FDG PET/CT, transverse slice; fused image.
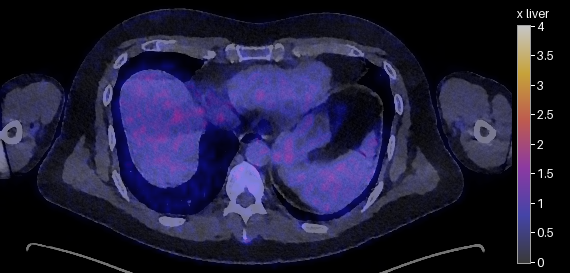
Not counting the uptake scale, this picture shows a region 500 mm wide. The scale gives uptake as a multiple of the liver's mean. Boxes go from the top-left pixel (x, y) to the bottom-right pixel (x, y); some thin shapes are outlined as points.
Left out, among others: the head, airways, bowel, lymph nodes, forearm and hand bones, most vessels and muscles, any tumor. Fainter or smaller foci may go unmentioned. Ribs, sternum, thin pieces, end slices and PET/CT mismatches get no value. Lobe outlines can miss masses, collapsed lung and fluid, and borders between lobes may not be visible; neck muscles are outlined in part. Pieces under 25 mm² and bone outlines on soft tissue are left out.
Lower chest and upper abdomen.
The liver is at (120, 71) to (205, 188), here 0.9 times the whole liver's mean. Left lower lobe: outline (382, 91) (392, 94) (395, 110) (375, 185) (361, 202) (341, 216) (326, 220) (302, 220) (293, 216) (279, 197) (302, 212) (318, 217) (334, 215) (360, 198) (375, 179) (384, 146) (385, 101). Right lower lobe, outline (116, 81) (122, 81) (117, 92) (117, 111) (126, 156) (137, 176) (158, 192) (182, 189) (195, 179) (201, 168) (202, 137) (207, 132) (212, 129) (230, 131) (237, 138) (237, 150) (226, 167) (223, 183) (214, 197) (197, 212) (164, 214) (155, 211) (136, 199) (127, 188) (120, 174) (113, 130) (112, 95), mean uptake 0.5 times the liver's. Right middle lobe (116, 51) to (201, 80): mean uptake 0.2 times the liver's. Left upper lobe: (364, 63) to (390, 91). Spleen, (278, 132) to (377, 211), mean uptake 0.9 times the liver's. Stomach, (275, 112) to (331, 163), mean uptake 0.8 times the liver's. Myocardium at (272, 62) to (330, 121). Left ventricle, (306, 69) to (323, 91), mean uptake 0.6 times the liver's. The right ventricle is at (228, 64) to (305, 109), mean uptake 0.8 times the liver's. Aorta, (245, 141) to (271, 165), mean uptake 0.9 times the liver's. The inferior vena cava is at (212, 111) to (237, 135), mean uptake 1.0 times the liver's. Left deep back muscles, (251, 216) to (302, 240), mean uptake 0.3 times the liver's. The right deep back muscles are at (186, 215) to (240, 237), mean uptake 0.3 times the liver's. The left humerus is at (474, 120) to (496, 142), mean uptake 0.2 times the liver's. Right humerus (0, 120) to (22, 143): mean uptake 0.2 times the liver's. The sternum is at (236, 46) to (273, 60). Vertebra (226, 163) to (263, 199) and (226, 203) to (264, 222): mean uptake 0.8 times the liver's. Right ribs: (143, 39) to (168, 51) and (114, 53) to (126, 68) and (103, 84) to (111, 104) and (109, 125) to (114, 149) and (112, 170) to (128, 200) and (158, 216) to (184, 226). Left ribs: (346, 44) to (362, 55) and (385, 61) to (394, 78) and (394, 95) to (402, 114) and (388, 135) to (394, 158) and (361, 181) to (382, 211) and (302, 223) to (327, 232).